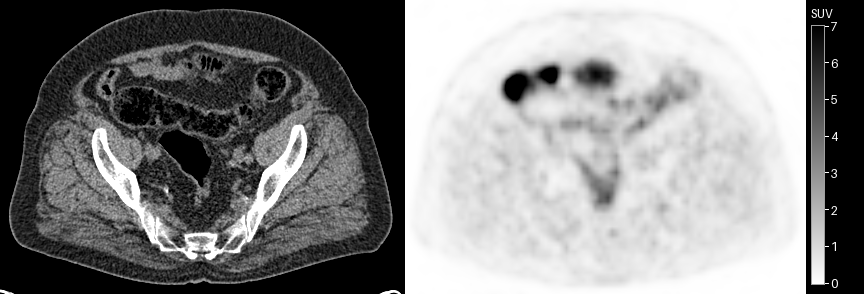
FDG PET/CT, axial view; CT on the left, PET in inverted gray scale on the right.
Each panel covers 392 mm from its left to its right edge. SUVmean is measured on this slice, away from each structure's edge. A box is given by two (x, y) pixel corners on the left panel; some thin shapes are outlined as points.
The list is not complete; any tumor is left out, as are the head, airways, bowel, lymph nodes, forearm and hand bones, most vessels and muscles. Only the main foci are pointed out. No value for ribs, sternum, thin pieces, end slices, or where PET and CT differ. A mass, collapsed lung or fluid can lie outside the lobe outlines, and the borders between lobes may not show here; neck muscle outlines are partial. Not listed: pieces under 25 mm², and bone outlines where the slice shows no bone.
Pelvis.
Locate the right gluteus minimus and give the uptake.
Outline (72, 131) (80, 131) (85, 136) (91, 161) (114, 191) (114, 196) (98, 192) (84, 180) (70, 149); SUVmean 0.9.
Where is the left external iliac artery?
At (246, 153)-(253, 163).
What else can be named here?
Right ilium: outline (97, 128) (105, 133) (111, 153) (136, 177) (139, 200) (153, 217) (153, 230) (148, 233) (137, 211) (121, 200) (95, 163) (92, 136); SUVmean 1.2
Left iliac vein: (234, 147)-(245, 163)
Right iliopsoas: outline (89, 114) (111, 122) (124, 136) (139, 142) (140, 155) (133, 166) (126, 166) (118, 160) (102, 129) (86, 123) (84, 117); SUVmean 1.0
Left ilium: outline (294, 125) (302, 125) (305, 131) (307, 143) (302, 163) (260, 217) (249, 238) (247, 213) (257, 198) (261, 176) (288, 146); SUVmean 1.2
Left gluteus medius: (278, 124)-(359, 215); SUVmean 1.1
Left gluteus minimus: outline (318, 124) (333, 127) (325, 152) (316, 167) (299, 184) (288, 189) (289, 179) (311, 149) (312, 130); SUVmean 1.0
Left gluteus maximus: (243, 207)-(363, 264); SUVmean 0.8
Sacrum: outline (243, 216) (250, 240) (243, 242) (239, 252) (223, 250) (210, 260) (203, 250) (198, 250) (196, 257) (189, 258) (180, 250) (161, 250) (160, 245) (152, 240) (152, 231) (159, 219) (168, 240) (178, 248) (186, 244) (184, 234) (211, 233) (216, 234) (214, 246) (220, 250) (231, 238) (229, 230) (232, 225); SUVmean 0.9
Right gluteus maximus: (38, 207)-(157, 264); SUVmean 0.8
Left iliopsoas: (254, 105)-(310, 164); SUVmean 1.0
Right external iliac artery: (144, 142)-(151, 156)
Right gluteus medius: (44, 142)-(120, 216); SUVmean 1.0
Right iliac vein: (149, 147)-(159, 158)
There is also increased uptake at (97, 65)-(154, 103), (170, 63)-(208, 85) and (194, 190)-(205, 202) (brightest of these: peak above SUV 7, the top of the scale).